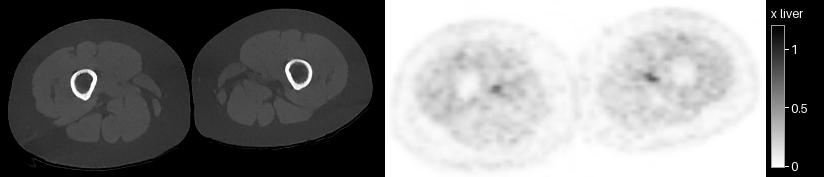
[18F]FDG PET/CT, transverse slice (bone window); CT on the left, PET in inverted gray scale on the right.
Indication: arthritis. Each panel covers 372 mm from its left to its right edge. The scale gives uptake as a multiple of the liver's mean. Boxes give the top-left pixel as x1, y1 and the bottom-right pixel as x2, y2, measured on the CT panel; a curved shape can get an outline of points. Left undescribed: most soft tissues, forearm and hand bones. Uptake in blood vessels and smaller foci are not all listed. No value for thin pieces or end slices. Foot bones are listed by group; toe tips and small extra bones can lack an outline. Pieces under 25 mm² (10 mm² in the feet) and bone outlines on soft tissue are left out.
The slice passes through the thighs.
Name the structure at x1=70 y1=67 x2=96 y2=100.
Right femur, mean uptake 0.1 times the liver's.
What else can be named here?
Left femur: x1=285 y1=58 x2=313 y2=89; mean uptake 0.1 times the liver's